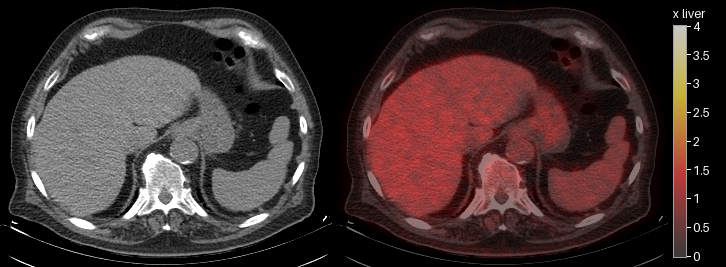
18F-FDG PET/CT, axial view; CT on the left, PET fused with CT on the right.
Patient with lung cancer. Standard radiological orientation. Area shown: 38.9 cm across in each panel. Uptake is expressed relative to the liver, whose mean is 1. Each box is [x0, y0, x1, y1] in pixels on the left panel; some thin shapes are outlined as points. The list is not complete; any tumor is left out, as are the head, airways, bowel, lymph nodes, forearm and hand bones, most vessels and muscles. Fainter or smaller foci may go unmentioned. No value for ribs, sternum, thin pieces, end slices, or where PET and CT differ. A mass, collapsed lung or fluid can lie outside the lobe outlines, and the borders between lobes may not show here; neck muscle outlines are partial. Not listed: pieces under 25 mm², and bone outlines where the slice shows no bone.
Abdomen.
The liver is at [33, 55, 201, 215], here 1.1 times the whole liver's mean. Spleen, [212, 117, 292, 211], mean uptake 0.7 times the liver's. Stomach, [180, 90, 234, 152], mean uptake 0.8 times the liver's. Aorta [170, 137, 197, 163]: mean uptake 0.7 times the liver's. The inferior vena cava is at [127, 137, 148, 152]. Left deep back muscles, [170, 213, 215, 235], mean uptake 0.2 times the liver's. The right deep back muscles are at [112, 213, 162, 238], mean uptake 0.3 times the liver's. The vertebra is at [138, 154, 193, 214], mean uptake 0.8 times the liver's. The right ribs are at [44, 71, 57, 89] and [27, 116, 33, 137] and [32, 172, 46, 196] and outline 142,189 145,195 145,200 142,205 137,212 131,216 127,218 124,217 138,199 and [70, 218, 95, 229]. The left ribs are at [277, 73, 293, 89] and [300, 117, 306, 132] and [292, 163, 303, 184] and [185, 189, 206, 216] and [239, 214, 267, 226].